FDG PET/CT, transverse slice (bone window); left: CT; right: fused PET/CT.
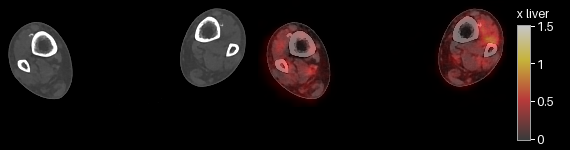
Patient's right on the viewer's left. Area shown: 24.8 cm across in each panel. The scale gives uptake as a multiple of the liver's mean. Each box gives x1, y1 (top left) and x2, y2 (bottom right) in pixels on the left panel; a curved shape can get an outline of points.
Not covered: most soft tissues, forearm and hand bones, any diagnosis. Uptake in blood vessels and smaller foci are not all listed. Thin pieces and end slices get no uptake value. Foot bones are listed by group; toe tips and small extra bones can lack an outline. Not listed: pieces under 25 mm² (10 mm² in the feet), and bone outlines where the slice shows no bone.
The slice passes through the lower legs.
The left fibula is at x1=226 y1=43 x2=239 y2=56. Right fibula: x1=17 y1=58 x2=30 y2=71. Left tibia x1=196 y1=15 x2=221 y2=42: mean uptake 0.1 times the liver's. Right tibia, x1=31 y1=30 x2=56 y2=56, mean uptake 0.1 times the liver's.